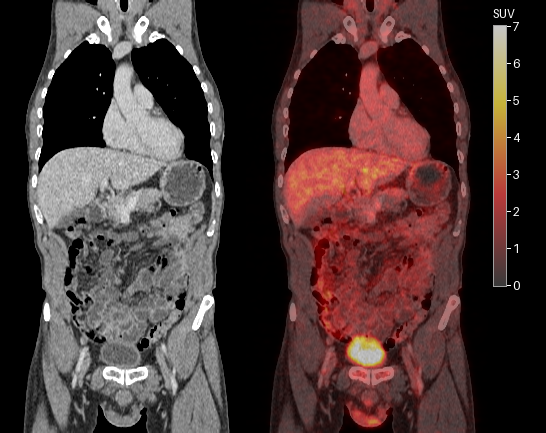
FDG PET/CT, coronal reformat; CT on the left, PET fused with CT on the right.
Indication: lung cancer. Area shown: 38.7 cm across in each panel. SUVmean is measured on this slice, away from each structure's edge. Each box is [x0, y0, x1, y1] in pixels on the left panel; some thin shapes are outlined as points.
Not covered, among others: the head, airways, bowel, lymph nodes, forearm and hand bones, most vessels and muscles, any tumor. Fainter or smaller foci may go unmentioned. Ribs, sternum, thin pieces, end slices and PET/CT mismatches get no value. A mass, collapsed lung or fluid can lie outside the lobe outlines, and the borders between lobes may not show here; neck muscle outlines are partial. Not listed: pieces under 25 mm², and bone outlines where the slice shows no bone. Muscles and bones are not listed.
The plane lies in the middle of the trunk.
| Structure | Location | Uptake |
|---|---|---|
| urinary bladder | [101, 341, 140, 368] | peak above SUV 7, the top of the scale |
| gallbladder | [56, 208, 84, 228] | SUVmean 1.4, below the liver |
| liver | [37, 146, 164, 228] | SUVmean 2.6 |
| left lower lobe | [186, 129, 211, 171] | SUVmean 0.3, well below the liver |
| right lower lobe | [39, 127, 103, 170] | SUVmean 0.3, well below the liver |
| right middle lobe | [43, 97, 108, 136] | SUVmean 0.4, well below the liver |
| left upper lobe | [131, 39, 208, 143] | SUVmean 0.4, well below the liver |
| right upper lobe | [45, 43, 113, 102] | SUVmean 0.4, well below the liver |
| pancreas | [108, 189, 160, 218] | SUVmean 1.7, below the liver |
| left thyroid lobe | [122, 15, 124, 18] | - |
| right thyroid lobe | [119, 15, 121, 18] | - |
| myocardium | outline 149,114 165,116 181,129 184,135 183,151 178,158 173,160 159,158 147,153 141,147 137,140 135,129 141,131 150,145 160,154 171,156 177,151 178,147 178,135 174,129 163,121 151,121 148,117 | SUVmean 1.4, below the liver |
| right atrium | [101, 103, 130, 147] | SUVmean 1.7, below the liver |
| left ventricle | [136, 116, 177, 155] | SUVmean 1.8, below the liver |
| right ventricle | [123, 129, 145, 153] | SUVmean 1.8, below the liver |
| aorta | [113, 66, 143, 123] | SUVmean 2.1, below the liver |
| left external iliac or femoral artery | [160, 343, 166, 357] | - |
| left femoral artery | [170, 373, 173, 378] | - |
| right external iliac or femoral artery | outline 84,347 86,347 86,350 77,371 77,376 75,377 75,380 73,380 79,354 | - |
| left external iliac or femoral vein | [155, 349, 169, 380] | SUVmean 1.2, below the liver |
| right femoral vein | [79, 356, 89, 376] | - |
| portal and splenic vein | [118, 197, 136, 211] and [100, 178, 107, 190] | - |
| pulmonary artery | [133, 84, 152, 108] | SUVmean 1.9, below the liver |